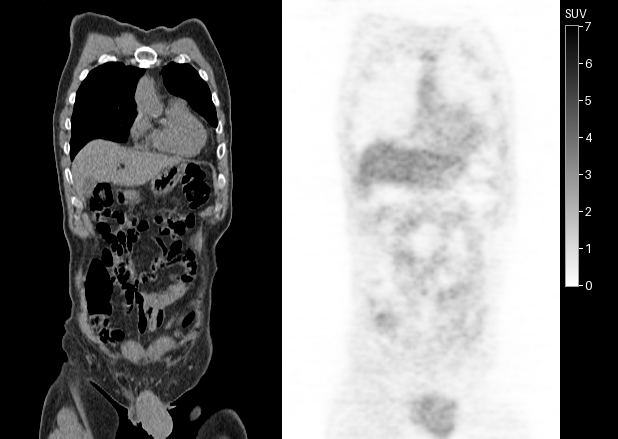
[18F]FDG PET/CT, coronal slice; CT on the left, PET in inverted gray scale on the right.
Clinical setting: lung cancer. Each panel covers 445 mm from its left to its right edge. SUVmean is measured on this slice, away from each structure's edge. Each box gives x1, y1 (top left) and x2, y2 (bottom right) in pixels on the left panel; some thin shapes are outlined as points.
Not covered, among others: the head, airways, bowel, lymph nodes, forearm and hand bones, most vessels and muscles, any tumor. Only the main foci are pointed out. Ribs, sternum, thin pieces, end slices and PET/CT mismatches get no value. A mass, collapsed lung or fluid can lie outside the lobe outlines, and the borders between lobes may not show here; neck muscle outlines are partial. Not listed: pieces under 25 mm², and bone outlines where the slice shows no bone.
The plane lies in the front part of the trunk.
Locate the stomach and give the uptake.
At x1=151 y1=163 x2=186 y2=194 and x1=124 y1=189 x2=138 y2=202; SUVmean about 1.5, below the liver.
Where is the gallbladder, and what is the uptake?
At x1=83 y1=176 x2=96 y2=196; SUVmean about 1.8, below the liver.
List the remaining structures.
Aorta: x1=135 y1=77 x2=162 y2=117; SUVmean about 1.9, below the liver
Right ventricle: x1=148 y1=101 x2=204 y2=155; SUVmean about 1.6, below the liver
Right middle lobe: x1=69 y1=99 x2=134 y2=145; SUVmean about 0.4, well below the liver
Right lower lobe: x1=69 y1=144 x2=83 y2=158
Myocardium: x1=204 y1=131 x2=204 y2=140
Left upper lobe: x1=163 y1=62 x2=217 y2=127; SUVmean about 0.4, well below the liver
Liver: x1=71 y1=139 x2=181 y2=198; SUVmean about 2.6
Right ribs: x1=99 y1=54 x2=111 y2=63 and x1=79 y1=69 x2=86 y2=80 and x1=69 y1=94 x2=74 y2=102 and x1=65 y1=118 x2=70 y2=128 and x1=64 y1=143 x2=68 y2=153 and x1=65 y1=169 x2=70 y2=181 and x1=71 y1=197 x2=73 y2=202
Left ribs: x1=179 y1=54 x2=189 y2=63 and x1=199 y1=71 x2=206 y2=80 and x1=212 y1=94 x2=218 y2=106 and x1=216 y1=122 x2=221 y2=132 and x1=217 y1=144 x2=225 y2=157 and x1=219 y1=173 x2=225 y2=181
Right atrium: x1=129 y1=111 x2=147 y2=138; SUVmean about 1.5, below the liver
Right upper lobe: x1=75 y1=62 x2=143 y2=106; SUVmean about 0.3, well below the liver
Sternum: x1=135 y1=47 x2=156 y2=67